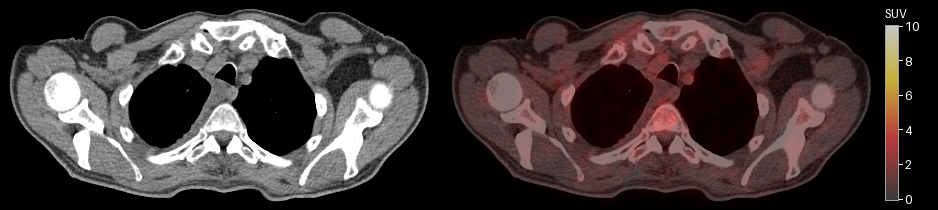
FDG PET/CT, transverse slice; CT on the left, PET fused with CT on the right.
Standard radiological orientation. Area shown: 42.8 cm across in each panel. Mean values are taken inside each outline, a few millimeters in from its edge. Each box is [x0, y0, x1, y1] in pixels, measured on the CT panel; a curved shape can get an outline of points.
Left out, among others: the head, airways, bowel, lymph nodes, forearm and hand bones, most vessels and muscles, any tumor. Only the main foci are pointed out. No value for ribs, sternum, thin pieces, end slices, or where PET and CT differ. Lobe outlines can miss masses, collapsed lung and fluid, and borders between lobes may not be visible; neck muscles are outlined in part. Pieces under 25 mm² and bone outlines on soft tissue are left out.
The slice passes through the chest.
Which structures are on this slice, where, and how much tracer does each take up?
Structures:
- Left upper lobe: [234, 58, 315, 153]; SUVmean about 0.4
- Right upper lobe: [129, 66, 208, 146]; SUVmean about 0.5
- Left deep back muscles: [226, 155, 254, 176]; SUVmean about 0.8
- Right deep back muscles: [188, 154, 218, 174]; SUVmean about 0.8
- Left clavicle: [239, 35, 256, 49]
- Right clavicle: [189, 31, 211, 52]; SUVmean about 1.5
- Left humerus: [365, 83, 392, 111]; SUVmean about 0.9
- Right humerus: [44, 72, 82, 113]; SUVmean about 0.6
- Left scapula: outline 359,98 364,98 382,116 378,123 361,132 356,173 345,176 346,158 335,149 325,152 301,183 304,170 341,132; SUVmean about 1.2
- Right scapula: [58, 98, 105, 168] and [110, 140, 119, 147] and [135, 169, 139, 179]; SUVmean about 1.0
- Sternum: [199, 20, 253, 40]
- Vertebrae (parts of two levels): [205, 104, 241, 131] and [188, 137, 218, 162] and [228, 137, 256, 162]; SUVmean about 2.4
- Right ribs: [159, 30, 193, 65] and [120, 86, 131, 105] and [122, 127, 133, 142] and outline 201,129 205,131 205,136 184,157 163,163 148,159 179,148 194,138
- Left ribs: [254, 22, 291, 57] and [316, 95, 325, 116] and outline 242,128 249,139 260,148 290,163 284,166 277,165 259,158 242,140 239,134 and [306, 137, 319, 151]